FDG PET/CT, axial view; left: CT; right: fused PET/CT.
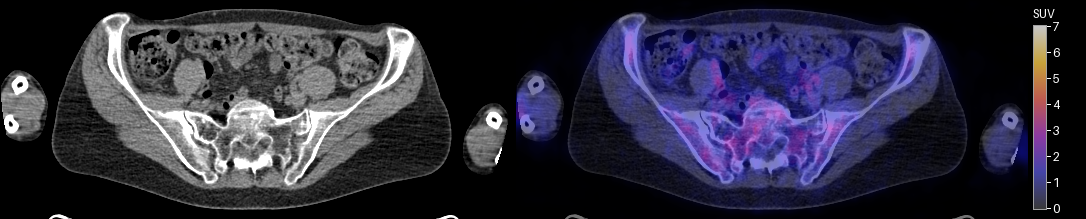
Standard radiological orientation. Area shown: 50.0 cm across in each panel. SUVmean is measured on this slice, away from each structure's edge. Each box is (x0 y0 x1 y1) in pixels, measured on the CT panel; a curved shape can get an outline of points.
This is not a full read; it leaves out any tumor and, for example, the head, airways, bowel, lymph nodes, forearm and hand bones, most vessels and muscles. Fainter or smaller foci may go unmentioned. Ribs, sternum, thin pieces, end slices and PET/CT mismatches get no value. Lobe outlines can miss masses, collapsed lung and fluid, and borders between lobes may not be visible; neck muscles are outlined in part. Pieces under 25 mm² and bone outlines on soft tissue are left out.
The slice passes through the pelvis.
The left iliac vein is at (291 90 305 106). Left deep back muscles (261 170 282 188): SUVmean about 0.7. Right deep back muscles (220 170 250 188): SUVmean about 0.7. The left gluteus maximus is at outline 358,135 368,135 370,140 313,183 301,184 324,155, SUVmean about 0.6. Right gluteus maximus outline 115,130 131,133 155,152 170,156 199,183 180,177 156,158 123,143 115,135: SUVmean about 0.6. The left gluteus medius is at outline 414,62 420,68 420,83 413,100 384,120 358,129 327,151 320,151 332,128 375,96 396,87, SUVmean about 0.6. Right gluteus medius, outline 86,61 93,61 106,81 170,144 171,154 155,151 98,111 84,86 83,64, SUVmean about 0.7. Right gluteus minimus at outline 101,36 105,38 106,66 122,89 109,83 101,72 98,64 100,54 98,45. Left iliopsoas (297 65 376 109): SUVmean about 1.0. Right iliopsoas, (140 61 203 109), SUVmean about 1.1. Left ilium outline 388,27 405,28 413,36 410,54 399,77 335,121 323,135 313,160 302,175 293,183 286,183 284,178 298,160 300,145 308,140 311,112 345,110 385,74 391,54: SUVmean about 1.7. Right ilium, outline 115,13 123,13 128,18 120,33 120,64 126,81 137,97 154,110 182,112 193,132 191,140 203,153 208,171 216,175 211,183 204,181 202,175 192,171 178,157 171,142 111,71 107,63 109,36 103,19, SUVmean about 1.8. The sacrum is at (186 98 310 172), SUVmean about 1.9.